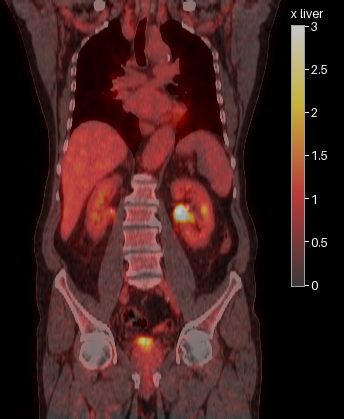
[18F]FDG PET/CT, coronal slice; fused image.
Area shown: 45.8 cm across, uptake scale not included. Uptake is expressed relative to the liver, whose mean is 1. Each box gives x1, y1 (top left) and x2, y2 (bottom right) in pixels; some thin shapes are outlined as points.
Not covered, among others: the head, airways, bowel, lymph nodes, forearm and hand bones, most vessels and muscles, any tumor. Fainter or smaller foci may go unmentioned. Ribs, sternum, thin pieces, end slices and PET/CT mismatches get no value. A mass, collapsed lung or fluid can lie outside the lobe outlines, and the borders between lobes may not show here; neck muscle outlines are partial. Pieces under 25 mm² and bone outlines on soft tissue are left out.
The plane lies in the middle of the trunk.
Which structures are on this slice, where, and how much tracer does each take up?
[{"structure": "right adrenal gland", "location": "x1=124 y1=159 x2=127 y2=165"}, {"structure": "left kidney", "location": "x1=171 y1=178 x2=214 y2=246", "uptake": "mean uptake 1.1 times the liver's"}, {"structure": "right kidney", "location": "x1=85 y1=175 x2=121 y2=240", "uptake": "mean uptake 1.1 times the liver's"}, {"structure": "liver", "location": "x1=61 y1=122 x2=127 y2=240", "uptake": "here 1.0 times the whole liver's mean"}, {"structure": "left lower lobe", "location": "x1=175 y1=91 x2=221 y2=143", "uptake": "mean uptake 0.3 times the liver's"}, {"structure": "right lower lobe", "location": "x1=71 y1=100 x2=140 y2=152", "uptake": "mean uptake 0.3 times the liver's"}, {"structure": "right middle lobe", "location": "x1=75 y1=84 x2=116 y2=105", "uptake": "mean uptake 0.3 times the liver's"}, {"structure": "left upper lobe", "location": "x1=161 y1=22 x2=215 y2=99", "uptake": "mean uptake 0.3 times the liver's"}, {"structure": "right upper lobe", "location": "x1=76 y1=19 x2=128 y2=90", "uptake": "mean uptake 0.2 times the liver's"}, {"structure": "spleen", "location": "x1=176 y1=131 x2=231 y2=196", "uptake": "mean uptake 0.7 times the liver's"}, {"structure": "left thyroid lobe", "location": "x1=152 y1=6 x2=154 y2=12"}, {"structure": "right thyroid lobe", "location": "x1=136 y1=6 x2=138 y2=15"}, {"structure": "left atrium", "location": "x1=128 y1=88 x2=168 y2=118", "uptake": "mean uptake 0.8 times the liver's"}, {"structure": "aorta", "location": "x1=142 y1=125 x2=174 y2=168 and x1=148 y1=41 x2=168 y2=58", "uptake": "mean uptake 0.8 times the liver's"}, {"structure": "left iliac vein", "location": "outline 160,281 165,281 165,284 168,285 169,290 177,303 179,312 175,312 169,297 166,296 164,291 159,287"}, {"structure": "right iliac vein", "location": "x1=120 y1=285 x2=127 y2=299"}, {"structure": "pulmonary artery", "location": "x1=117 y1=75 x2=144 y2=87 and x1=154 y1=66 x2=170 y2=77", "uptake": "mean uptake 0.8 times the liver's"}, {"structure": "left gluteus medius", "location": "x1=232 y1=291 x2=246 y2=340", "uptake": "mean uptake 0.3 times the liver's"}, {"structure": "right gluteus medius", "location": "x1=47 y1=291 x2=63 y2=343", "uptake": "mean uptake 0.3 times the liver's"}, {"structure": "left gluteus minimus", "location": "x1=219 y1=300 x2=233 y2=343", "uptake": "mean uptake 0.3 times the liver's"}, {"structure": "right gluteus minimus", "location": "x1=62 y1=297 x2=75 y2=343", "uptake": "mean uptake 0.3 times the liver's"}, {"structure": "left iliopsoas", "location": "outline 161,206 163,206 172,234 176,238 190,269 193,281 193,299 198,300 202,294 211,294 212,291 219,287 226,275 228,278 226,290 220,299 217,302 213,302 209,309 206,309 193,321 186,321 180,306 166,284 164,247 160,240 162,222 158,218 158,209 and x1=205 y1=350 x2=222 y2=387", "uptake": "mean uptake 0.3 times the liver's"}, {"structure": "right iliopsoas", "location": "outline 117,209 121,209 122,216 120,225 121,252 123,256 121,284 115,302 108,313 107,321 97,321 78,302 70,290 70,285 73,285 81,294 86,294 87,297 92,297 93,300 98,299 100,269 105,259 and x1=77 y1=372 x2=89 y2=390", "uptake": "mean uptake 0.3 times the liver's"}, {"structure": "left ilium and acetabulum", "location": "outline 231,272 235,272 240,278 240,287 234,291 224,306 223,312 213,328 212,337 210,340 202,340 201,337 197,337 193,343 186,343 180,353 179,362 177,362 176,350 181,331 188,322 195,322 207,310 210,310 214,303 221,299 229,287", "uptake": "mean uptake 0.4 times the liver's"}, {"structure": "left inferior pubic (ischiopubic) ramus", "location": "x1=153 y1=372 x2=160 y2=387"}, {"structure": "right ilium and acetabulum", "location": "outline 61,269 64,269 66,284 72,296 83,306 89,316 93,316 97,322 102,322 110,331 113,338 113,346 116,350 116,362 114,362 109,350 97,343 96,340 89,340 88,343 84,343 81,340 78,322 74,318 64,294 58,290 55,284 56,275 59,274", "uptake": "mean uptake 0.4 times the liver's"}, {"structure": "right inferior pubic (ischiopubic) ramus", "location": "x1=132 y1=372 x2=139 y2=387"}, {"structure": "left clavicle", "location": "x1=184 y1=0 x2=194 y2=12"}, {"structure": "right clavicle", "location": "x1=95 y1=0 x2=104 y2=12"}, {"structure": "left femur", "location": "x1=181 y1=335 x2=211 y2=365", "uptake": "mean uptake 0.1 times the liver's"}, {"structure": "right femur", "location": "x1=79 y1=338 x2=111 y2=368", "uptake": "mean uptake 0.2 times the liver's"}, {"structure": "vertebrae (parts of six levels)", "location": "x1=136 y1=175 x2=154 y2=183 and x1=130 y1=184 x2=157 y2=202 and x1=125 y1=206 x2=156 y2=224 and x1=123 y1=228 x2=159 y2=249 and x1=126 y1=253 x2=161 y2=274 and x1=131 y1=278 x2=158 y2=287", "uptake": "mean uptake 0.6 times the liver's"}, {"structure": "right ribs", "location": "x1=95 y1=22 x2=107 y2=33 and x1=81 y1=38 x2=88 y2=46 and x1=73 y1=53 x2=77 y2=62 and x1=71 y1=69 x2=75 y2=74 and x1=71 y1=81 x2=75 y2=90 and x1=70 y1=100 x2=74 y2=112 and x1=67 y1=119 x2=71 y2=130 and x1=64 y1=141 x2=66 y2=152 and x1=57 y1=166 x2=60 y2=174 and x1=56 y1=191 x2=58 y2=199"}, {"structure": "left ribs", "location": "x1=182 y1=25 x2=193 y2=33 and x1=202 y1=38 x2=209 y2=46 and x1=213 y1=53 x2=217 y2=58 and x1=213 y1=63 x2=218 y2=71 and x1=216 y1=81 x2=220 y2=90 and x1=217 y1=97 x2=221 y2=102 and x1=220 y1=113 x2=224 y2=124 and x1=224 y1=134 x2=228 y2=146 and x1=231 y1=156 x2=234 y2=168 and x1=233 y1=188 x2=235 y2=196"}]
Increased uptake in or close to the left kidney lies at x1=174 y1=206 x2=192 y2=221; peak above 3 times the liver's mean, the top of the scale.
There is also increased uptake at x1=139 y1=338 x2=149 y2=343 (peak uptake 2.7 times the liver's mean).